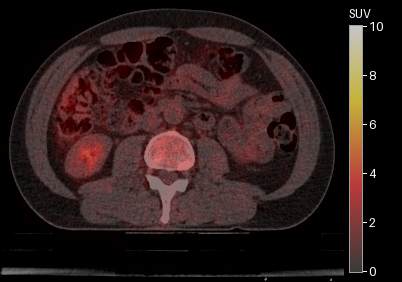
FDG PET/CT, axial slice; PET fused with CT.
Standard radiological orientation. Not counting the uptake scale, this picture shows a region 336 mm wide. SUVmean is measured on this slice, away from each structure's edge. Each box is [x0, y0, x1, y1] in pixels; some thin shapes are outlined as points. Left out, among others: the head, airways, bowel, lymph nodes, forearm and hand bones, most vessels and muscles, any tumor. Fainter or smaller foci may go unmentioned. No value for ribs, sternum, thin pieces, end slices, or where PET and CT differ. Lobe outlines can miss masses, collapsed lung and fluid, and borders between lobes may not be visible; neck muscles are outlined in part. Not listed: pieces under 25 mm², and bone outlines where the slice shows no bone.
Abdominal level.
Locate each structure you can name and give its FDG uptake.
The right kidney is at [65, 135, 112, 177], SUVmean 2.2. Aorta, [164, 108, 183, 123], SUVmean 1.0. The inferior vena cava is at [142, 116, 161, 129]. Left deep back muscles [173, 190, 250, 223]: SUVmean 0.7. Right deep back muscles [85, 187, 160, 223]: SUVmean 0.6. The left psoas is at [196, 138, 226, 177], SUVmean 0.8. Right psoas, [113, 136, 143, 174], SUVmean 0.8. The vertebra is at [145, 132, 193, 169] and outline 149,178 155,178 168,187 177,181 185,183 184,191 177,189 168,200 165,222 160,220 163,212 162,198 158,189 149,186, SUVmean 2.2.
Increased uptake in or close to the right kidney lies at [85, 150, 89, 155]; peak SUV 4.3 in this picture.